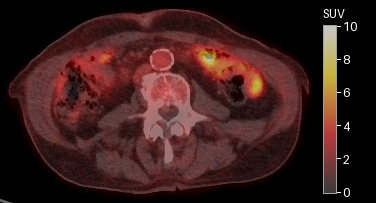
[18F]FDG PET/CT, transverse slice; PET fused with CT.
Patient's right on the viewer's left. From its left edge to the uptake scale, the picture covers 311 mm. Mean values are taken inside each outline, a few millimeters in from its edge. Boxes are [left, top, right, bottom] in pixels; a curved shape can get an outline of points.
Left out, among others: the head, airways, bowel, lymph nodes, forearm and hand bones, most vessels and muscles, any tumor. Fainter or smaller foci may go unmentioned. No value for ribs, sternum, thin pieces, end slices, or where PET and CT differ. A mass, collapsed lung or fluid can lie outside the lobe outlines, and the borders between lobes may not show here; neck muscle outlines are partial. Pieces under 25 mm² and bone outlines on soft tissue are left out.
Abdomen.
Aorta, [150, 48, 172, 69], SUVmean 3.0. Inferior vena cava at [135, 63, 149, 78]. The left deep back muscles are at [175, 127, 232, 176], SUVmean 1.1. Right deep back muscles, [98, 136, 160, 180], SUVmean 1.0. The left psoas is at [194, 86, 226, 117], SUVmean 0.9. The right psoas is at [101, 96, 136, 128], SUVmean 0.9. Vertebrae (parts of two levels) [139, 73, 205, 136] and [171, 123, 182, 134] and [150, 125, 162, 138] and [165, 143, 171, 161]: SUVmean 2.3.
There is increased uptake outside the named organs at [200, 51, 216, 67] and [251, 76, 260, 93] (brightest of these: peak above SUV 10, the top of the scale).